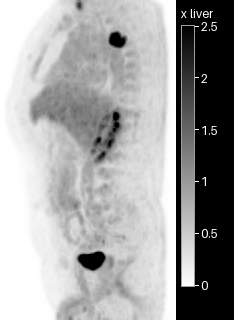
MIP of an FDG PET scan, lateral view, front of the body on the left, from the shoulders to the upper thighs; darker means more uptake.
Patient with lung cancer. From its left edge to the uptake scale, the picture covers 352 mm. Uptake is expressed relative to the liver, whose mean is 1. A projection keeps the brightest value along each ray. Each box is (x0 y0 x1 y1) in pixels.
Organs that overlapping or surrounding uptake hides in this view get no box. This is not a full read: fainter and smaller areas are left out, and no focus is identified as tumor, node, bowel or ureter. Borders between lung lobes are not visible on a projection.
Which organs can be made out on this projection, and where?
From top to bottom:
Liver: (29 77 118 155); projected value about 1.1 x the liver's mean
Urinary bladder: (76 249 106 273); peak above 2.5 times the liver's mean, the top of the scale
Kidney region: (86 107 125 168); peak above 2.5 times the liver's mean, the top of the scale
A focus of increased uptake lies at the level of the chest, at (107 32 127 48); peak above 2.5 times the liver's mean, the top of the scale. There is a focus of increased uptake at the level of the lower neck (peak uptake 2.0 times the liver's mean), at (76 2 82 10).